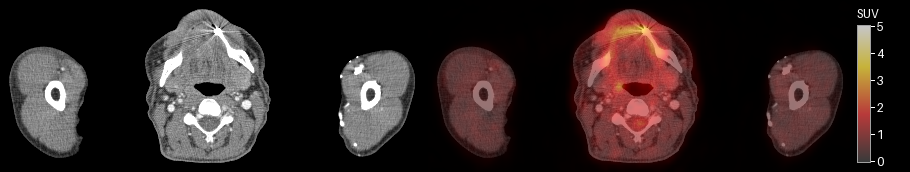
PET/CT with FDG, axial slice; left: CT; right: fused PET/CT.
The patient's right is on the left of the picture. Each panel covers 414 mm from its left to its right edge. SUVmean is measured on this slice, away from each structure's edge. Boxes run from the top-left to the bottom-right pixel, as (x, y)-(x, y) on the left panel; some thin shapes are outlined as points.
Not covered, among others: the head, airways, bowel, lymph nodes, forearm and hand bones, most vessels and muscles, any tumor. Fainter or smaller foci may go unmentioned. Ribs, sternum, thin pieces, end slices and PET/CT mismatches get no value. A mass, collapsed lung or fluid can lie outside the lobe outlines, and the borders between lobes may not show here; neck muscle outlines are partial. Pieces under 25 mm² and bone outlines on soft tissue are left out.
Level of the middle cervical spine.
Outlined structures:
Left humerus: (360, 80)-(380, 110); mean SUV 0.5
Right humerus: (45, 80)-(65, 110); mean SUV 0.5
Cervical vertebra: (199, 98)-(219, 114) and (185, 117)-(231, 140)
A focus of increased uptake lies at the level of the middle of the neck, over 4 cm in front of the spine, near the midline, at (186, 25)-(220, 37); SUV up to 3.4 here. Focal uptake at the level of the middle of the neck, over 4 cm in front of the spine, at (223, 43)-(231, 52): SUV up to 2.6 here.